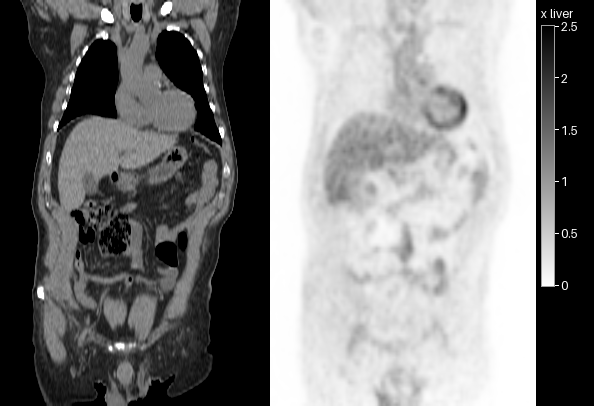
FDG PET/CT, coronal slice; CT on the left, PET in inverted gray scale on the right.
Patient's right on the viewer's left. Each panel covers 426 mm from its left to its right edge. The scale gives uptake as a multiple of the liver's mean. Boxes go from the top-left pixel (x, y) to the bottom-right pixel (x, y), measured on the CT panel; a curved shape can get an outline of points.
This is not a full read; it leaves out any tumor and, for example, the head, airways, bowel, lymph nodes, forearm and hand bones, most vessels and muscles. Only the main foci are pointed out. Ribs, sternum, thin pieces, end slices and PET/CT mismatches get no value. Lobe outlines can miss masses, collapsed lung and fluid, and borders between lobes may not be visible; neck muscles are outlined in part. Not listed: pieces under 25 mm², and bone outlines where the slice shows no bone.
The plane lies in the middle of the trunk.
The gallbladder is at (83, 172) to (97, 193), about 0.7 x liver. Liver, (58, 116) to (175, 211) and (158, 134) to (162, 136), mean uptake on this slice 1.0 times the whole liver's mean. Lower lobe of the right lung at (66, 106) to (68, 111) and (78, 112) to (80, 115). Middle lobe of the right lung (61, 84) to (116, 124): about 0.3 x liver. Upper lobe of the left lung outline (163, 31) (178, 31) (197, 53) (199, 65) (201, 66) (203, 90) (221, 143) (218, 143) (217, 140) (210, 140) (210, 137) (202, 133) (201, 130) (196, 130) (195, 125) (199, 118) (199, 106) (196, 97) (189, 90) (182, 90) (181, 86) (177, 86) (159, 65) (155, 53) (159, 34) (162, 34): about 0.2 x liver. Upper lobe of the right lung (73, 41) to (118, 86): about 0.3 x liver. The stomach with its contents is at (147, 147) to (186, 183) and (116, 175) to (139, 193), about 0.5 x liver. Left lobe of the thyroid at (143, 3) to (149, 21). Right lobe of the thyroid at (122, 0) to (129, 21). The heart muscle is at outline (169, 87) (177, 87) (178, 91) (185, 91) (186, 94) (190, 94) (192, 97) (195, 106) (195, 118) (186, 130) (158, 130) (153, 124) (151, 106) (158, 112) (159, 121) (163, 125) (168, 125) (169, 128) (177, 128) (178, 125) (184, 125) (188, 121) (190, 106) (184, 96) (181, 96) (180, 93) (169, 93) (168, 96) (161, 96) (161, 91) (168, 91), about 1.0 x liver. The right atrium is at (115, 84) to (146, 127), about 0.7 x liver. The left ventricle is at (152, 94) to (189, 127), about 0.8 x liver. Right ventricle: (141, 106) to (152, 127). Aorta: outline (146, 41) (148, 41) (148, 49) (143, 58) (140, 55) (135, 56) (137, 68) (132, 69) (134, 75) (139, 75) (141, 69) (140, 77) (144, 78) (146, 83) (150, 87) (154, 87) (156, 91) (151, 99) (143, 102) (138, 81) (135, 77) (131, 77) (130, 74) (132, 68) (130, 56) (133, 52) (130, 47) (132, 44) (137, 50) (138, 44) (144, 47) and (121, 59) to (125, 83). Right femoral artery at (79, 331) to (85, 343). Pulmonary artery, (144, 66) to (160, 83), about 0.8 x liver. Right iliopsoas muscle: (52, 312) to (66, 333). The right iliac bone is at (37, 287) to (43, 299). The left clavicle is at (161, 3) to (170, 15). Right clavicle: (101, 9) to (112, 21). Right ribs at (97, 31) to (107, 40) and (83, 47) to (86, 55) and (76, 56) to (79, 65) and (70, 72) to (74, 80) and (66, 87) to (70, 96) and (62, 103) to (66, 108) and (53, 122) to (57, 130) and (47, 153) to (50, 165). The left ribs are at (167, 25) to (179, 30) and (185, 34) to (192, 46) and (197, 50) to (201, 58) and (202, 66) to (206, 74) and (204, 84) to (208, 93) and (210, 103) to (214, 111) and (219, 128) to (223, 136).